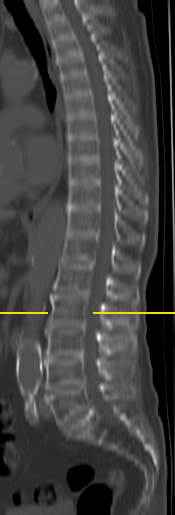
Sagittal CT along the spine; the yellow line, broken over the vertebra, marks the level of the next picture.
Level: L2.
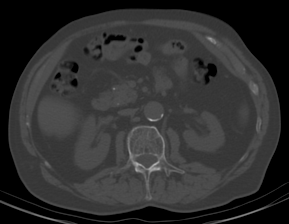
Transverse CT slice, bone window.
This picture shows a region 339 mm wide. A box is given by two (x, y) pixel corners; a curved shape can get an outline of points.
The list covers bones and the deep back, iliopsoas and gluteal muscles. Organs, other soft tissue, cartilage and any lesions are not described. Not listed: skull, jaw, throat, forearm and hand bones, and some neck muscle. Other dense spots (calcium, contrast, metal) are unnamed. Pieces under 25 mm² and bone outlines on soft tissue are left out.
[{"structure": "L2 vertebra", "location": "outline (137, 126) (155, 127) (163, 139) (165, 160) (183, 171) (166, 174) (163, 169) (153, 170) (148, 178) (149, 199) (146, 198) (144, 175) (136, 171) (133, 165) (121, 169) (130, 157) (128, 134)"}, {"structure": "left 10th rib", "location": "(250, 83)-(258, 93)"}, {"structure": "left 11th rib", "location": "(256, 118)-(260, 131)"}, {"structure": "left 12th rib", "location": "(240, 155)-(246, 161)"}, {"structure": "left deep back muscles", "location": "(153, 172)-(214, 202)"}, {"structure": "right deep back muscles", "location": "(82, 176)-(143, 202)"}, {"structure": "left psoas", "location": "(168, 131)-(180, 160)"}, {"structure": "right psoas", "location": "(115, 135)-(123, 160)"}]